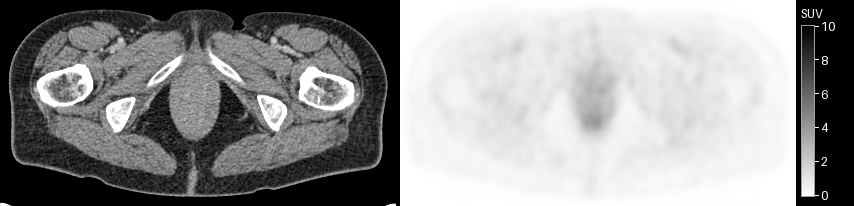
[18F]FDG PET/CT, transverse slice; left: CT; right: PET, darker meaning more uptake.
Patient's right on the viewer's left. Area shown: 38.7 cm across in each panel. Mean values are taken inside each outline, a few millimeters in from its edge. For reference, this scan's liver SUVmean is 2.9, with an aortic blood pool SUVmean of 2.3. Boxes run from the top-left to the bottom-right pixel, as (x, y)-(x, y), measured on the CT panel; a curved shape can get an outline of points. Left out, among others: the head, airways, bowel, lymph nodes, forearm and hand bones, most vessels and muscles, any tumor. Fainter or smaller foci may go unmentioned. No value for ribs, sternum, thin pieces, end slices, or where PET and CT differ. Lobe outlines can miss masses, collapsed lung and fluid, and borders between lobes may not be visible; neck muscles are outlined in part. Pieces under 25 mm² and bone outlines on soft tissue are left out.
Pelvis.
Left gluteus maximus (215, 122)-(345, 176): SUVmean about 0.8. The right gluteus maximus is at (49, 117)-(173, 173), SUVmean about 0.8. The left iliopsoas is at (295, 62)-(307, 71). The right iliopsoas is at (84, 57)-(99, 70). The left ischium is at (257, 95)-(287, 130), SUVmean about 1.2. The left pubic bone is at outline (207, 49) (210, 49) (221, 62) (230, 66) (239, 75) (243, 84) (235, 84) (211, 64) (207, 59). Right ischium, (106, 97)-(134, 131), SUVmean about 1.4. Right inferior pubic (ischiopubic) ramus: outline (180, 55) (182, 55) (182, 59) (179, 64) (162, 81) (147, 87) (147, 83) (161, 68). Left femur, (299, 67)-(356, 111), SUVmean about 0.7. The right femur is at (36, 64)-(92, 107), SUVmean about 0.7.